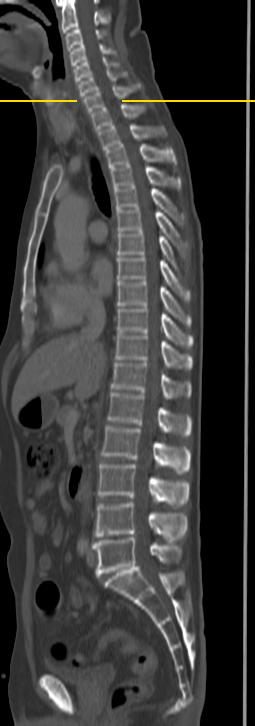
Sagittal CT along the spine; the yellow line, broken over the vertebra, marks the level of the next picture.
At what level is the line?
The line crosses the C7 vertebral body.
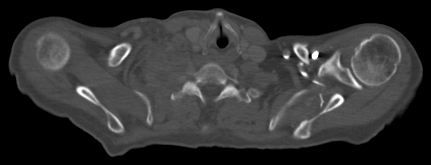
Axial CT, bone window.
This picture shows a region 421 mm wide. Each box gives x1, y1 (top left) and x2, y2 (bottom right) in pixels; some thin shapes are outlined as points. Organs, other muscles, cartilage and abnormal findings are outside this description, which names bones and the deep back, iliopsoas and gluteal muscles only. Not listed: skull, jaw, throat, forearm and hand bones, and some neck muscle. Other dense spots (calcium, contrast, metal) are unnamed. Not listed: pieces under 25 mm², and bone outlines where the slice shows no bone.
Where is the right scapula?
Outline 81,85 89,87 97,99 119,119 124,128 123,132 117,133 108,128 104,110 76,91 76,87 and x1=134 y1=90 x2=151 y2=124.
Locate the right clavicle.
At x1=106 y1=42 x2=131 y2=66.
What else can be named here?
Left clavicle: x1=293 y1=42 x2=310 y2=64
C7 vertebra: x1=181 y1=64 x2=237 y2=103
Part of T1: x1=235 y1=89 x2=249 y2=102 and x1=172 y1=90 x2=182 y2=99
Left humerus: x1=350 y1=33 x2=400 y2=86
Right deep back muscles (part): x1=178 y1=116 x2=197 y2=123
Left deep back muscles (part): x1=215 y1=100 x2=246 y2=128
Left scapula: x1=317 y1=50 x2=362 y2=89 and outline 334,91 341,93 343,102 315,118 306,137 295,137 293,131 296,126 321,109 319,94 326,102 and x1=270 y1=112 x2=285 y2=130
Left rib: x1=249 y1=90 x2=258 y2=95
Right humerus: x1=34 y1=31 x2=72 y2=72